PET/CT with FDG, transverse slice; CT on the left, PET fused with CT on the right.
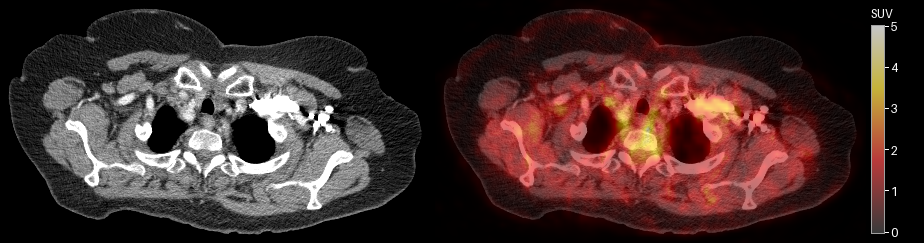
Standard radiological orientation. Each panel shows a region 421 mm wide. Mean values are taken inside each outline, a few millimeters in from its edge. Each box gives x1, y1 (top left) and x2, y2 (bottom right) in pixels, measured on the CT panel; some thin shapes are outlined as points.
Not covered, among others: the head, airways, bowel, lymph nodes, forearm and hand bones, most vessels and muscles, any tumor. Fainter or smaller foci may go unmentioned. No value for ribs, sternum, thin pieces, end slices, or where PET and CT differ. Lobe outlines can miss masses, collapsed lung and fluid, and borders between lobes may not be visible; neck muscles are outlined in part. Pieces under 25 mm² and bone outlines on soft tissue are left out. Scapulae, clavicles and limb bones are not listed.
Lower neck and top of the chest.
| Structure | Location | Uptake |
|---|---|---|
| left upper lobe | x1=235 y1=117 x2=273 y2=162 | SUVmean 0.7 |
| right upper lobe | x1=149 y1=108 x2=182 y2=152 | - |
| left deep back muscles | x1=208 y1=171 x2=236 y2=195 | SUVmean 1.2 |
| right deep back muscles | x1=168 y1=168 x2=197 y2=192 | SUVmean 1.3 |
| sternum | x1=220 y1=68 x2=236 y2=80 and x1=200 y1=66 x2=210 y2=76 | - |
| vertebrae (parts of two levels) | x1=189 y1=129 x2=220 y2=150 and x1=185 y1=153 x2=194 y2=159 and x1=212 y1=156 x2=224 y2=161 and x1=186 y1=159 x2=200 y2=172 and x1=168 y1=159 x2=184 y2=172 and x1=203 y1=160 x2=222 y2=176 and x1=221 y1=163 x2=237 y2=176 | SUVmean 2.9 |
| right ribs | x1=135 y1=123 x2=151 y2=139 and x1=137 y1=149 x2=181 y2=167 | - |
| left ribs | x1=268 y1=122 x2=285 y2=141 and x1=226 y1=153 x2=287 y2=173 | - |